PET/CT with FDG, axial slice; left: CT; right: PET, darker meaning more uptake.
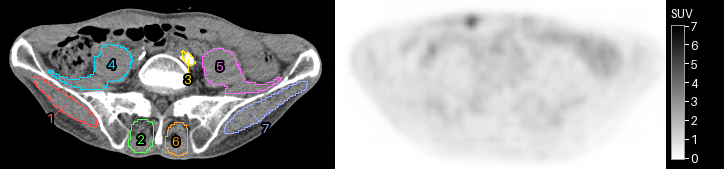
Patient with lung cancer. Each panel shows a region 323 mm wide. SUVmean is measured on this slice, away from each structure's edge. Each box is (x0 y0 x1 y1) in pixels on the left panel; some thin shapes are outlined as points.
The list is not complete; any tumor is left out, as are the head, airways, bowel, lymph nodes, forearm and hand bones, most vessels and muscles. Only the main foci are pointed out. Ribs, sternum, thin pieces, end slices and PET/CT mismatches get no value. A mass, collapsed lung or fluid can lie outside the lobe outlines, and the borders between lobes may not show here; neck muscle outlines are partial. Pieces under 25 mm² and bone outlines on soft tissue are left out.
The slice passes through the pelvis.
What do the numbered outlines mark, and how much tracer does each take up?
1: right gluteus medius, SUVmean 0.9
2: right deep back muscles, SUVmean 0.7
3: left iliac artery
4: right iliopsoas, SUVmean 0.9
5: left iliopsoas, SUVmean 0.8
6: left deep back muscles, SUVmean 0.6
7: left gluteus medius, SUVmean 0.6
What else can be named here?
Right iliac artery: (134 47 144 58)
Left iliac vein: (168 50 183 60)
Right iliac vein: (133 54 140 66)
Right gluteus maximus: (88 128 101 140)
Left ilium: outline 308,48 317,53 318,72 315,75 304,76 237,106 224,119 209,144 201,152 194,152 191,131 216,107 219,97 246,99 264,93 284,80 302,51; SUVmean 1.0
Right ilium: outline 20,36 29,42 39,66 57,81 80,93 103,91 104,100 127,130 121,149 111,146 93,111 78,96 33,70 14,66 11,50; SUVmean 1.0
Sacrum: (107 91 150 113) and (174 96 218 118) and (157 116 164 133) and (153 90 167 93); SUVmean 1.2
Vertebra: (139 54 190 87) and (139 111 149 115) and (174 111 181 115); SUVmean 1.4